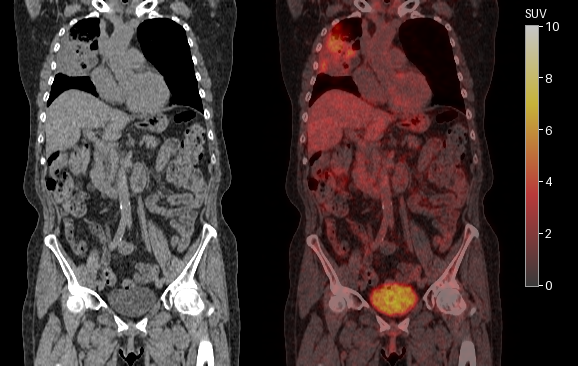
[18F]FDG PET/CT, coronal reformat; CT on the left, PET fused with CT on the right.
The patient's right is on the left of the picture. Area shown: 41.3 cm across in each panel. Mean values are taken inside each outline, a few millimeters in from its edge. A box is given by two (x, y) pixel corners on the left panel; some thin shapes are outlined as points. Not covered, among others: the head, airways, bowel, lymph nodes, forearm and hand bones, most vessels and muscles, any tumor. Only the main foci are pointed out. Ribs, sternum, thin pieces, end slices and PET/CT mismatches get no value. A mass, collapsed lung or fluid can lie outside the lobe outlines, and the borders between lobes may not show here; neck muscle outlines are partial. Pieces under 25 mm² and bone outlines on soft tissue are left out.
The plane lies in the middle of the trunk.
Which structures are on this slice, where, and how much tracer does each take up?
[{"structure": "urinary bladder", "location": "(108, 287)-(155, 316)", "uptake": "peak SUV 7.0 in this picture"}, {"structure": "liver", "location": "(45, 90)-(131, 155)", "uptake": "SUVmean 2.4"}, {"structure": "left lower lobe", "location": "(172, 94)-(202, 112)"}, {"structure": "right lower lobe", "location": "(46, 73)-(96, 104)", "uptake": "SUVmean 0.6"}, {"structure": "left upper lobe", "location": "(137, 19)-(197, 100)", "uptake": "SUVmean 0.4"}, {"structure": "right upper lobe", "location": "(79, 19)-(98, 35)"}, {"structure": "pancreas", "location": "(102, 150)-(117, 177) and (144, 133)-(159, 147)", "uptake": "SUVmean 1.4"}, {"structure": "stomach", "location": "(135, 113)-(168, 132)", "uptake": "SUVmean 2.2"}, {"structure": "left thyroid lobe", "location": "(123, 0)-(134, 10)"}, {"structure": "right thyroid lobe", "location": "(113, 0)-(122, 10)"}, {"structure": "myocardium", "location": "outline (139, 69) (157, 71) (168, 84) (170, 90) (169, 98) (166, 104) (156, 112) (136, 112) (128, 108) (125, 102) (125, 90) (123, 88) (126, 88) (132, 102) (139, 107) (156, 107) (164, 97) (164, 88) (157, 77) (144, 76) (143, 78) (137, 78) (135, 73)", "uptake": "SUVmean 1.7"}, {"structure": "right atrium", "location": "(90, 64)-(122, 102)", "uptake": "SUVmean 1.3"}, {"structure": "left ventricle", "location": "(125, 75)-(164, 106)", "uptake": "SUVmean 1.7"}, {"structure": "aorta", "location": "(109, 26)-(133, 82) and (117, 161)-(130, 219)", "uptake": "SUVmean 1.5"}, {"structure": "left common iliac artery", "location": "(127, 220)-(131, 228)"}, {"structure": "left external iliac artery", "location": "(160, 276)-(164, 281)"}, {"structure": "right iliac artery", "location": "(109, 220)-(126, 249)", "uptake": "SUVmean 1.7"}, {"structure": "left external iliac or femoral vein", "location": "(155, 278)-(162, 286)"}, {"structure": "right external iliac or femoral vein", "location": "(97, 280)-(104, 290)"}, {"structure": "portal and splenic vein", "location": "outline (84, 128) (93, 131) (94, 136) (110, 146) (112, 151) (107, 151) (105, 153) (97, 147) (95, 143) (88, 138)", "uptake": "SUVmean 1.3"}, {"structure": "pulmonary artery", "location": "(125, 49)-(143, 67)", "uptake": "SUVmean 1.4"}, {"structure": "left gluteus medius", "location": "(207, 238)-(222, 294)", "uptake": "SUVmean 0.7"}, {"structure": "right gluteus medius", "location": "(35, 255)-(49, 301)", "uptake": "SUVmean 0.6"}, {"structure": "left gluteus minimus", "location": "(196, 253)-(210, 296)", "uptake": "SUVmean 0.6"}, {"structure": "right gluteus minimus", "location": "(50, 252)-(63, 290)", "uptake": "SUVmean 0.6"}, {"structure": "left iliopsoas", "location": "outline (148, 223) (152, 223) (159, 229) (172, 257) (181, 257) (191, 247) (195, 238) (200, 235) (196, 251) (173, 281) (166, 281) (158, 264) (158, 259) (152, 249) (149, 237) and (189, 321)-(196, 335)", "uptake": "SUVmean 0.9"}, {"structure": "right iliopsoas", "location": "(62, 252)-(97, 288) and (65, 315)-(77, 335)", "uptake": "SUVmean 0.8"}, {"structure": "left ilium and acetabulum", "location": "outline (204, 223) (214, 229) (215, 235) (212, 235) (207, 240) (194, 268) (192, 279) (196, 288) (183, 288) (180, 290) (176, 296) (171, 298) (171, 307) (166, 309) (161, 297) (168, 285) (177, 279) (177, 276) (197, 251) (203, 234)", "uptake": "SUVmean 1.4"}, {"structure": "left pubic bone", "location": "(136, 317)-(146, 331)"}, {"structure": "right ilium, acetabulum and superior pubic ramus", "location": "outline (50, 233) (55, 236) (57, 247) (72, 270) (75, 281) (79, 285) (94, 291) (104, 302) (105, 307) (90, 309) (86, 307) (80, 297) (71, 294) (64, 270) (55, 253) (45, 243) (45, 236)", "uptake": "SUVmean 1.3"}, {"structure": "right pubic bone", "location": "(114, 315)-(126, 331)"}, {"structure": "left clavicle", "location": "(136, 0)-(156, 16)", "uptake": "SUVmean 0.7"}, {"structure": "right clavicle", "location": "(92, 0)-(110, 12)", "uptake": "SUVmean 0.9"}, {"structure": "left femur", "location": "(174, 287)-(203, 316) and (196, 338)-(212, 365) and (208, 308)-(212, 314)", "uptake": "SUVmean 0.8"}, {"structure": "right femur", "location": "(67, 295)-(83, 312) and (56, 364)-(60, 365)", "uptake": "SUVmean 1.0"}, {"structure": "right ribs", "location": "(86, 13)-(97, 18) and (70, 19)-(75, 25) and (59, 28)-(63, 35) and (54, 43)-(58, 52) and (51, 62)-(55, 68) and (48, 77)-(52, 83) and (43, 92)-(47, 100) and (41, 113)-(44, 119) and (38, 133)-(42, 142) and (41, 156)-(44, 162)"}, {"structure": "left ribs", "location": "(149, 9)-(161, 18) and (172, 17)-(178, 22) and (183, 24)-(188, 29) and (188, 38)-(192, 46) and (193, 56)-(196, 63) and (195, 73)-(199, 80) and (199, 88)-(204, 97) and (204, 109)-(208, 117) and (208, 130)-(211, 138) and (211, 154)-(214, 162)"}]
A focus of increased uptake lies in the chest, right of the midline, at (83, 49)-(91, 57); peak SUV 5.0 in this picture. An area of increased uptake lies in the chest, right of the midline, covering (64, 24)-(83, 59); peak SUV 4.9 in this picture. Focal uptake in the chest, right of the midline, at (59, 60)-(64, 70): peak SUV 4.5 in this picture.